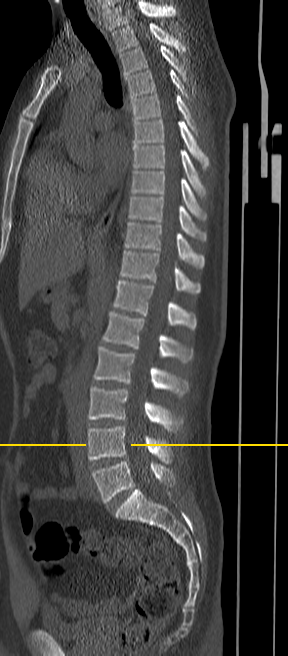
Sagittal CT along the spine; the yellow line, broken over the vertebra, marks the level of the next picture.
The line crosses the L4 vertebral body.
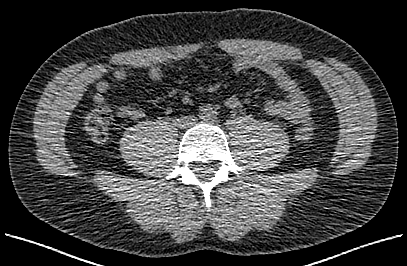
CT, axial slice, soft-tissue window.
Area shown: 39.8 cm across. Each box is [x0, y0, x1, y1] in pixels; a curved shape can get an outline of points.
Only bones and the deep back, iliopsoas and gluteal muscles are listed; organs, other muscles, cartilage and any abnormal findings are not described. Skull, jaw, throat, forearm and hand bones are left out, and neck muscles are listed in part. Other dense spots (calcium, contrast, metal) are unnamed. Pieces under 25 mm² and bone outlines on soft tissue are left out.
The L4 vertebra is at outline 199,125 221,129 231,159 241,168 238,173 228,170 227,179 211,186 208,207 203,189 198,184 183,182 181,173 168,177 176,166 184,168 187,165 185,167 193,176 205,185 222,167 223,162 219,159 196,159 179,164 177,161 183,135. The left deep back muscles are at [214, 180, 282, 236]. The right deep back muscles are at [129, 185, 202, 237]. Left psoas: [228, 117, 285, 168]. Right psoas: [122, 120, 178, 171].